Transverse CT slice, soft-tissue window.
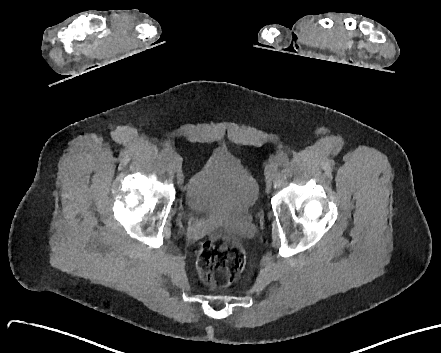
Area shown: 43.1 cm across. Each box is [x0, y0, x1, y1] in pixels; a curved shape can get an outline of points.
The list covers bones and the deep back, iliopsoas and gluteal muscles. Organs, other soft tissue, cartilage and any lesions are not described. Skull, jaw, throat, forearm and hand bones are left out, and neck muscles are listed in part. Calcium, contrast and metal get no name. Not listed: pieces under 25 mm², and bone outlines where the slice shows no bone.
Pelvic level.
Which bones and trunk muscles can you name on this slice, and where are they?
Structures:
Left iliac bone and acetabulum: [270, 181, 337, 257]
Right iliac bone and acetabulum: [114, 172, 174, 248]
Sacrum: [183, 293, 251, 317]
Left femur: [303, 198, 325, 220]
Right femur: [125, 191, 139, 206]
Left gluteus maximus: outline 385,233 389,238 389,255 381,271 372,277 316,298 272,320 246,320 245,315 274,287 306,270 341,261
Right gluteus maximus: outline 60,219 80,239 97,249 118,253 158,273 184,302 187,315 184,318 170,317 115,286 62,268 53,255 54,233
Left gluteus medius: [334, 172, 386, 254]
Right gluteus medius: [59, 150, 99, 241]
Left gluteus minimus: outline 347,167 353,172 349,221 335,241 326,248 317,249 339,214 339,175
Right gluteus minimus: [94, 173, 122, 232]
Left iliopsoas muscle: [276, 145, 327, 183]
Right iliopsoas muscle: [125, 136, 172, 178]